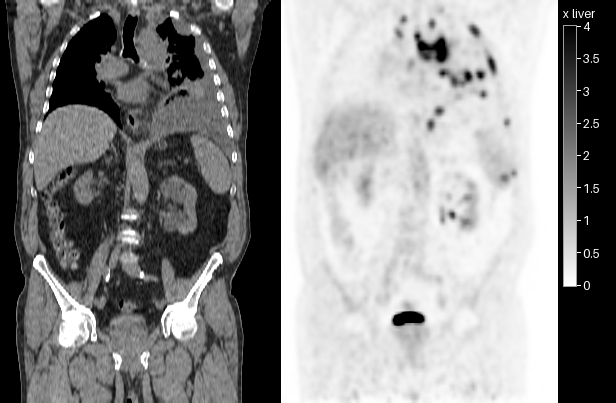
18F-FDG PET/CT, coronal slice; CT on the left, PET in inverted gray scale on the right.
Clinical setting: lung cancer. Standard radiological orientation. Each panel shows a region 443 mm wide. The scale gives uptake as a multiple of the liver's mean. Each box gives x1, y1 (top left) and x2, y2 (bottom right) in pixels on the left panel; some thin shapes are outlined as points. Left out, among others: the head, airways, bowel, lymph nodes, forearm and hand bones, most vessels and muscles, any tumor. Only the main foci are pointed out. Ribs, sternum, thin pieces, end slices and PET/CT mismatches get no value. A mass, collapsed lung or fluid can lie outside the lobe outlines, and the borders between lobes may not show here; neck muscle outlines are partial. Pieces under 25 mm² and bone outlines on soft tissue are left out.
The plane lies in the middle of the trunk.
On this slice:
Left adrenal gland: x1=158 y1=159 x2=170 y2=168
Right adrenal gland: x1=111 y1=144 x2=117 y2=158 and x1=106 y1=156 x2=111 y2=165
Urinary bladder: x1=110 y1=316 x2=144 y2=330; peak above 4 times the liver's mean, the top of the scale
Left kidney: x1=162 y1=175 x2=197 y2=233
Right kidney: x1=74 y1=172 x2=93 y2=205; mean uptake 1.3 times the liver's
Liver: x1=34 y1=106 x2=116 y2=190; here 1.1 times the whole liver's mean
Right lower lobe: outline 104,91 106,94 110,94 110,99 117,106 120,124 117,124 115,119 111,118 104,108 98,108 97,105 87,105 86,102 66,102 65,105 57,105 56,108 51,108 48,111 51,97 70,97 71,94 84,94 86,97 87,94 103,94; mean uptake 0.5 times the liver's
Right middle lobe: x1=51 y1=75 x2=105 y2=96; mean uptake 0.3 times the liver's
Right upper lobe: x1=55 y1=16 x2=115 y2=80; mean uptake 0.3 times the liver's
Spleen: x1=190 y1=134 x2=230 y2=193; mean uptake 0.8 times the liver's away from the focus
Stomach: x1=155 y1=141 x2=167 y2=149
Left atrium: x1=118 y1=78 x2=148 y2=102; mean uptake 0.7 times the liver's
Aorta: x1=128 y1=153 x2=148 y2=205 and x1=138 y1=28 x2=157 y2=46; mean uptake 0.9 times the liver's
Left iliac artery: x1=139 y1=272 x2=156 y2=280 and x1=161 y1=300 x2=165 y2=302
Right iliac artery: x1=103 y1=266 x2=109 y2=280 and x1=95 y1=297 x2=98 y2=305
Left iliac vein: x1=122 y1=262 x2=140 y2=277 and x1=155 y1=300 x2=162 y2=308
Right common iliac vein: x1=109 y1=253 x2=118 y2=268
Right iliac vein: x1=97 y1=297 x2=105 y2=308
Inferior vena cava: x1=115 y1=244 x2=118 y2=252
Pulmonary artery: x1=104 y1=59 x2=127 y2=77 and x1=147 y1=50 x2=158 y2=61; mean uptake 0.6 times the liver's
Left gluteus medius: x1=211 y1=275 x2=229 y2=327; mean uptake 0.4 times the liver's
Right gluteus medius: x1=24 y1=272 x2=43 y2=336; mean uptake 0.4 times the liver's
Left gluteus minimus: x1=201 y1=278 x2=214 y2=324; mean uptake 0.4 times the liver's
Right gluteus minimus: x1=42 y1=278 x2=56 y2=321; mean uptake 0.5 times the liver's
Left iliopsoas: x1=162 y1=259 x2=207 y2=302 and x1=191 y1=328 x2=206 y2=358; mean uptake 0.3 times the liver's
Right iliopsoas: outline 103,244 105,244 107,250 105,265 96,290 91,297 90,305 88,308 84,308 83,305 78,305 73,297 66,293 64,287 58,283 57,278 60,281 64,281 65,284 83,284 93,256 and x1=60 y1=350 x2=68 y2=365; mean uptake 0.4 times the liver's
Left ilium and acetabulum: outline 214,253 219,253 221,261 213,269 211,277 202,287 194,315 188,315 188,312 185,311 184,315 180,315 173,322 168,336 165,336 161,324 163,312 167,306 172,306 173,303 183,303 187,299 188,294 191,293 195,284 204,274; mean uptake 0.5 times the liver's
Left pubic bone: x1=141 y1=350 x2=148 y2=368
Right ilium and acetabulum: outline 35,256 43,256 47,271 60,284 62,290 78,306 85,306 86,309 89,309 91,315 94,316 96,340 91,340 91,334 79,321 64,321 61,306 56,299 51,284 48,283 43,274 40,274 34,268; mean uptake 0.6 times the liver's
Right pubic bone: x1=113 y1=353 x2=121 y2=368
Left femur: x1=171 y1=316 x2=196 y2=340; mean uptake 0.2 times the liver's
Right femur: x1=58 y1=316 x2=88 y2=346; mean uptake 0.4 times the liver's
Left humerus: x1=215 y1=0 x2=232 y2=8
Right humerus: x1=41 y1=0 x2=58 y2=5
Vertebrae (parts of three levels): x1=131 y1=0 x2=136 y2=2 and x1=125 y1=216 x2=135 y2=218 and x1=124 y1=231 x2=134 y2=233 and x1=123 y1=237 x2=129 y2=240
Right ribs: x1=90 y1=12 x2=99 y2=18 and x1=70 y1=28 x2=78 y2=33 and x1=61 y1=44 x2=66 y2=52 and x1=53 y1=59 x2=58 y2=65 and x1=50 y1=72 x2=54 y2=80 and x1=46 y1=87 x2=51 y2=96 and x1=43 y1=103 x2=47 y2=111 and x1=36 y1=122 x2=40 y2=130 and x1=29 y1=150 x2=32 y2=161 and x1=31 y1=187 x2=36 y2=196
Left ribs: x1=170 y1=12 x2=178 y2=18 and x1=191 y1=25 x2=199 y2=33 and x1=204 y1=44 x2=209 y2=52 and x1=210 y1=59 x2=214 y2=68 and x1=214 y1=75 x2=219 y2=83 and x1=218 y1=94 x2=223 y2=99 and x1=222 y1=106 x2=227 y2=118 and x1=228 y1=125 x2=232 y2=136 and x1=232 y1=153 x2=236 y2=161 and x1=230 y1=187 x2=235 y2=193
On PET there is increased uptake at x1=168 y1=212 x2=173 y2=218 and x1=183 y1=222 x2=185 y2=224, in or next to the left kidney (brightest of these: peak uptake 3.2 times the liver's mean).
An area of increased uptake lies in the chest, left of the midline, next to the aorta, covering x1=133 y1=31 x2=170 y2=65; peak above 4 times the liver's mean, the top of the scale. An area of increased uptake lies in the chest, left of the midline, covering x1=157 y1=69 x2=204 y2=86; peak above 4 times the liver's mean, the top of the scale. Focal uptake in the chest, left of the midline, at x1=205 y1=53 x2=215 y2=74: peak uptake 3.8 times the liver's mean. There is a focus of increased uptake at the edge of a left rib (peak uptake 3.3 times the liver's mean), at x1=188 y1=25 x2=198 y2=36. A focus of increased uptake lies in the lower chest or upper abdomen, left of the midline, at x1=155 y1=109 x2=162 y2=115; peak uptake 3.1 times the liver's mean. There is a focus of increased uptake in the lower chest or upper abdomen, left of the midline (peak uptake 3.1 times the liver's mean), at x1=147 y1=122 x2=152 y2=127.